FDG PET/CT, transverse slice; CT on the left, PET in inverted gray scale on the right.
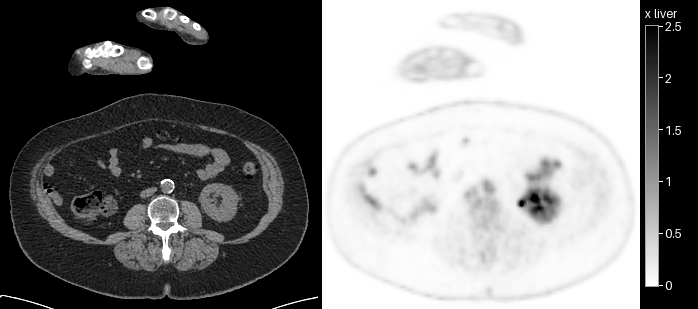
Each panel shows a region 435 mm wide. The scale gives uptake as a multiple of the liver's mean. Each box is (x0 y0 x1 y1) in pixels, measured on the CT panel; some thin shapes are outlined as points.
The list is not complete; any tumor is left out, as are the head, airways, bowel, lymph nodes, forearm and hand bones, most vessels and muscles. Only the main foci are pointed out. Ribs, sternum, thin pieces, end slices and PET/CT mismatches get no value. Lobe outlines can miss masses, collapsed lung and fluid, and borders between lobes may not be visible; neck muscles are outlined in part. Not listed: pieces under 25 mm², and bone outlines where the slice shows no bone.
Abdomen.
| Structure | Location | Uptake |
|---|---|---|
| left kidney | (199 184 238 222) | mean uptake 1.3 times the liver's |
| aorta | (160 180 173 192) | mean uptake 0.8 times the liver's |
| inferior vena cava | (141 188 155 197) | - |
| left deep back muscles | (171 235 215 269) | mean uptake 0.2 times the liver's |
| right deep back muscles | (116 238 160 269) | mean uptake 0.2 times the liver's |
| left psoas | (181 201 201 226) | mean uptake 0.2 times the liver's |
| right psoas | (125 205 144 228) | mean uptake 0.2 times the liver's |
| vertebra | (148 196 187 259) | mean uptake 0.6 times the liver's |
Increased uptake in or close to the left kidney lies at (197 200 202 206) and (208 193 220 211); highest among them: peak over 2.5 x liver, where the scale ends.